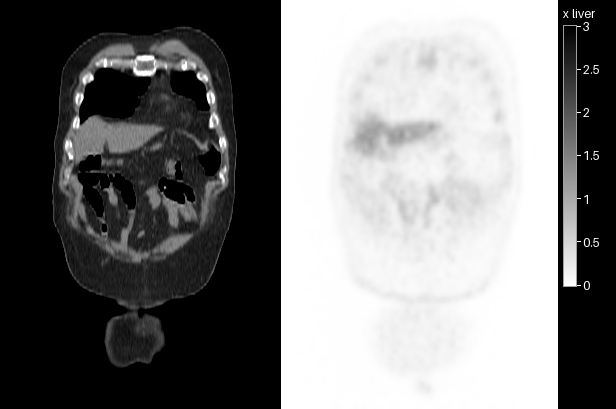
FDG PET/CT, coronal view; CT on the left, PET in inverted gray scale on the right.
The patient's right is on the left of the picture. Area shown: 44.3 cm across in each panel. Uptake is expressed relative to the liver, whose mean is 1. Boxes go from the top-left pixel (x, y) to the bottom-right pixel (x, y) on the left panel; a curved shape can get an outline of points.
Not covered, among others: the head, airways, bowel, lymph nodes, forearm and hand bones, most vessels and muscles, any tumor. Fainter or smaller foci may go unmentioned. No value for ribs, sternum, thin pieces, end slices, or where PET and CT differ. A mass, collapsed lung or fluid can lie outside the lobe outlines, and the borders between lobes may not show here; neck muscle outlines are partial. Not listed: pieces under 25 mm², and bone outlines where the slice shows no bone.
The plane lies in the front part of the trunk.
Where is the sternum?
At (133, 56) to (157, 77).
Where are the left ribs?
At (188, 62) to (194, 68) and (198, 75) to (206, 80) and (207, 94) to (213, 105) and (210, 116) to (217, 127).
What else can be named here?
Right ribs: (84, 75) to (91, 83) and (76, 94) to (82, 105) and (73, 119) to (78, 127)
Liver: (74, 116) to (162, 161); mean uptake on this slice 0.9 times the whole liver's mean
Stomach: (151, 144) to (160, 149)
Right upper lobe: (98, 72) to (148, 86)
Left upper lobe: (174, 72) to (206, 108)
Right middle lobe: (81, 84) to (144, 121); mean uptake 0.2 times the liver's